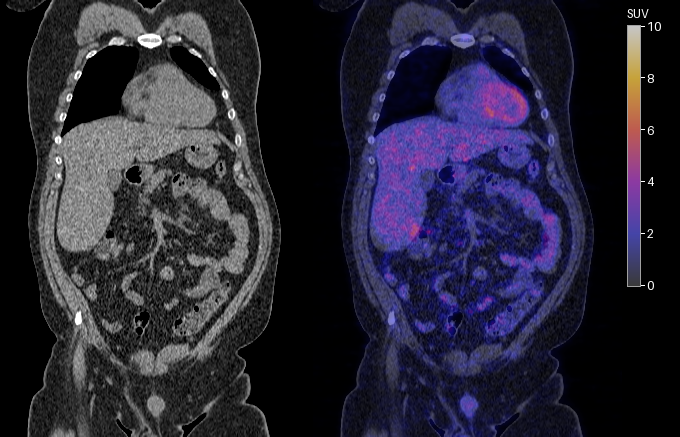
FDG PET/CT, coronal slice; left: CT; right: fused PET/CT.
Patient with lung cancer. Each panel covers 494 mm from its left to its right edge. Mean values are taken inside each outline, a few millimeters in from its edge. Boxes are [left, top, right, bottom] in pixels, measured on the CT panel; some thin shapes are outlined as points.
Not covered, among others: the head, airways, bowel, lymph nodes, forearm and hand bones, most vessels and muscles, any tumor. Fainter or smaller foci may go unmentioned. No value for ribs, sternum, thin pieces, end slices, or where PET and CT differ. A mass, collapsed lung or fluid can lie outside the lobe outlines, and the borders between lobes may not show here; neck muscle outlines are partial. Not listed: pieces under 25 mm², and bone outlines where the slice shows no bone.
The plane lies in the front part of the trunk.
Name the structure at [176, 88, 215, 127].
Myocardium, SUVmean 3.6, above the liver.
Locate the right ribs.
At [108, 38, 114, 44] and [86, 51, 95, 57] and [74, 71, 81, 78] and [66, 94, 71, 100] and [60, 113, 65, 121] and [55, 137, 60, 143] and [55, 156, 60, 164] and [54, 171, 60, 177].
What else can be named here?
Right upper lobe: [75, 47, 137, 89]; SUVmean 0.5, well below the liver
Right ventricle: [139, 64, 193, 127]; SUVmean 2.3, similar to the liver
Right lower lobe: [62, 124, 76, 134]
Left ventricle: [188, 98, 211, 121]; SUVmean 3.1, above the liver
Right atrium: [121, 79, 140, 115]; SUVmean 1.5, below the liver
Gallbladder: [107, 169, 121, 188]; SUVmean 1.3, below the liver
Pancreas: outline 158,169 170,169 170,173 165,173 161,181 158,181 150,192 146,192 143,195 143,200 141,200 140,195 143,194 143,186 147,178 156,173; SUVmean 1.5, below the liver
Left ribs: [190, 49, 200, 57] and [209, 68, 215, 76] and [222, 90, 227, 98] and [228, 109, 234, 119] and [235, 135, 240, 145]
Right middle lobe: [65, 79, 128, 125]; SUVmean 0.4, well below the liver
Stomach: [185, 143, 217, 168] and [139, 165, 152, 179]; SUVmean 2.1, below the liver
Liver: [57, 118, 206, 250]; SUVmean 2.6 away from the focus
Sternum: [138, 34, 161, 48]
Left upper lobe: [171, 47, 218, 89]; SUVmean 0.4, well below the liver
Right ilium: [74, 309, 81, 323]
There is a focus of increased uptake in the liver (peak SUV 5.2 in this picture), at [96, 225, 106, 235].